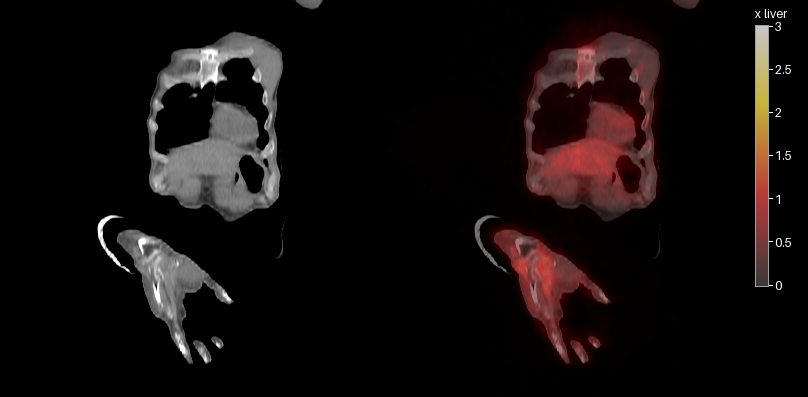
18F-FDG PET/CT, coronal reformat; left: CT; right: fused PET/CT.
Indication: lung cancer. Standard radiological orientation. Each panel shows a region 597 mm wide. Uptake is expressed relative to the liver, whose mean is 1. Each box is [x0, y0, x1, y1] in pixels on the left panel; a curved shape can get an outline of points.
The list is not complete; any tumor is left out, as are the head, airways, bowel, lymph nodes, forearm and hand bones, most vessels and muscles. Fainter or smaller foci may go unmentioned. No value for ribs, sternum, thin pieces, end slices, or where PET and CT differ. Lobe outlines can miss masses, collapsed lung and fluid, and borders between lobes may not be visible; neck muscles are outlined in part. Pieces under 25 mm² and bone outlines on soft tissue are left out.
The plane lies in the front part of the trunk.
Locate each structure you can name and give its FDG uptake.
The liver is at [168, 141, 243, 180], here 0.9 times the whole liver's mean. The right middle lobe is at [156, 91, 210, 152], mean uptake 0.2 times the liver's. Left upper lobe [216, 59, 268, 146]: mean uptake 0.2 times the liver's. Right upper lobe: [170, 84, 191, 93] and [197, 81, 213, 96]. Stomach at [231, 169, 243, 183]. Myocardium: [239, 116, 258, 140]. Left ventricle: [245, 122, 253, 137]. The right ventricle is at [212, 103, 243, 143], mean uptake 0.6 times the liver's. Sternum at [198, 47, 219, 87]. Left ribs: [254, 72, 260, 80] and [263, 94, 266, 102].